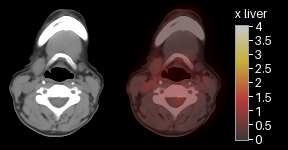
PET/CT with FDG, axial slice; CT on the left, PET fused with CT on the right.
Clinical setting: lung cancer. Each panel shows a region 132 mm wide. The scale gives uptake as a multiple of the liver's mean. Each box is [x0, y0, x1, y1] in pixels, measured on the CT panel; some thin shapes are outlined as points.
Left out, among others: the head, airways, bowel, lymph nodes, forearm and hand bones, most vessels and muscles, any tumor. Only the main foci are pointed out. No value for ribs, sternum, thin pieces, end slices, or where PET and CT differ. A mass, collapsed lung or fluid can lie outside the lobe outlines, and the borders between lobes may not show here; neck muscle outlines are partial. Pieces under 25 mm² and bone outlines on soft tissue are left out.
Level of the middle cervical spine.
[{"structure": "cervical vertebra", "location": "[36, 85, 79, 118]"}]